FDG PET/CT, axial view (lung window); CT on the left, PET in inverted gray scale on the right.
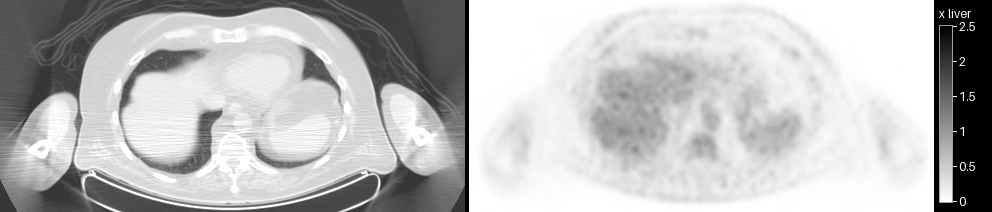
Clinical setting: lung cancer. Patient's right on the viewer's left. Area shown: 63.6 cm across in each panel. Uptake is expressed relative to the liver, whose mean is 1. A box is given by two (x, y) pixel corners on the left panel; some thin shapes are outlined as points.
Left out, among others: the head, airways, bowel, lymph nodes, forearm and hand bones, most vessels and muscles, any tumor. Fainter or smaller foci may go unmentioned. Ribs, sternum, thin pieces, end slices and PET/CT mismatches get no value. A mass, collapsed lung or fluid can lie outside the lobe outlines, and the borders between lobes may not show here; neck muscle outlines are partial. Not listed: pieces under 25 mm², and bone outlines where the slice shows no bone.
Lower chest and upper abdomen.
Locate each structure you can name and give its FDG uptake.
Liver, (123, 66)-(209, 154), mean uptake on this slice 0.9 times the whole liver's mean. Left lower lobe, (254, 140)-(328, 168) and outline (327, 71) (339, 85) (339, 95) (337, 90) (330, 83) (311, 78) (318, 73), mean uptake 0.2 times the liver's. Right lower lobe outline (204, 110) (220, 110) (221, 112) (211, 126) (211, 145) (209, 146) (211, 155) (200, 168) (194, 171) (168, 173) (150, 167) (126, 144) (125, 138) (129, 146) (141, 155) (157, 160) (170, 160) (183, 156) (194, 144) (198, 117) and outline (128, 78) (135, 79) (129, 91) (128, 102) (121, 112) (121, 123) (118, 118) (119, 102) (122, 99) (123, 87): mean uptake 0.4 times the liver's. Right middle lobe (128, 49)-(203, 78): mean uptake 0.4 times the liver's. Left upper lobe: (301, 47)-(327, 79). The spleen is at (269, 114)-(329, 152), mean uptake 0.7 times the liver's. Stomach: (272, 108)-(275, 114). Myocardium at (249, 56)-(291, 102). Right atrium: (217, 81)-(226, 90). The left ventricle is at (267, 61)-(285, 83). The right ventricle is at (225, 54)-(272, 89), mean uptake 0.5 times the liver's. The aorta is at (232, 112)-(251, 132), mean uptake 0.7 times the liver's. The inferior vena cava is at (202, 91)-(225, 109), mean uptake 0.7 times the liver's. Left deep back muscles (239, 173)-(285, 190): mean uptake 0.3 times the liver's. Right deep back muscles, (191, 174)-(229, 190), mean uptake 0.3 times the liver's. Left humerus: (412, 128)-(426, 142). The right humerus is at (35, 142)-(50, 156), mean uptake 0.2 times the liver's. Sternum at (216, 30)-(242, 42). Vertebrae (parts of two levels), (217, 133)-(252, 173) and (231, 174)-(237, 192), mean uptake 0.8 times the liver's. The right ribs are at (130, 51)-(143, 65) and (114, 80)-(119, 92) and (113, 112)-(117, 123) and (120, 142)-(131, 159) and (197, 156)-(218, 175) and (154, 173)-(175, 182). Left ribs: (318, 51)-(330, 63) and (338, 76)-(345, 88) and (344, 102)-(349, 113) and (339, 126)-(345, 139) and outline (250, 155) (259, 164) (277, 172) (266, 172) (252, 165) (248, 162) and (314, 156)-(329, 167).